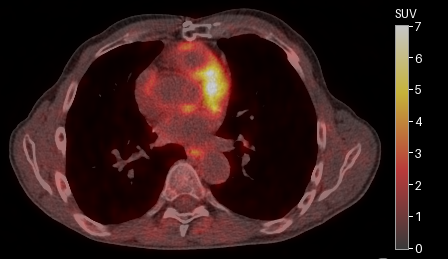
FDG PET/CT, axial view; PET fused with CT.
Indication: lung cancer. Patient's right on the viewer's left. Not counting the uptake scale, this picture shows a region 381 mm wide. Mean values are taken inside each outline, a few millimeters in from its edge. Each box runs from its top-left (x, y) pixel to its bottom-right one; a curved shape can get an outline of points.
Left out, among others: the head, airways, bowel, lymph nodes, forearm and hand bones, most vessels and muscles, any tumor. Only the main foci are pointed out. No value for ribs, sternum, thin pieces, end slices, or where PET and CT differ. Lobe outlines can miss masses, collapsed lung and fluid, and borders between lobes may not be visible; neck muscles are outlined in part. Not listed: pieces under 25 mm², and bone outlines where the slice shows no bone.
Chest.
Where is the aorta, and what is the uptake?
At (154, 76) to (193, 106) and (199, 150) to (230, 184); SUVmean 1.2.
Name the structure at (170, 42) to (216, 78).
Right ventricle, SUVmean 1.9.
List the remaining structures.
Right atrium: (133, 67) to (156, 115); SUVmean 1.6
Left ribs: (274, 39) to (303, 77) and (318, 122) to (324, 147) and (311, 164) to (321, 184) and (298, 192) to (313, 214) and (206, 195) to (226, 211) and (261, 219) to (289, 232)
Left deep back muscles: (190, 219) to (241, 240); SUVmean 1.1
Right ribs: (96, 38) to (128, 56) and (65, 84) to (75, 112) and (56, 127) to (66, 153) and (56, 173) to (70, 201) and (148, 200) to (163, 215) and (76, 215) to (110, 235)
Right middle lobe: (67, 41) to (161, 149); SUVmean 0.3
Sternum: (182, 23) to (212, 41)
Vertebrae (parts of two levels): (164, 164) to (203, 200) and (164, 209) to (207, 223) and (181, 224) to (187, 235); SUVmean 1.2
Left scapula: outline (358, 144) (360, 151) (352, 165) (344, 172) (337, 187) (324, 198) (319, 199) (324, 191) (335, 185) (347, 153)
Right deep back muscles: (139, 221) to (178, 240); SUVmean 1.1
Right lower lobe: (67, 130) to (184, 223); SUVmean 0.5
Left atrium: (159, 105) to (216, 144); SUVmean 1.4
Left lower lobe: (211, 130) to (317, 218); SUVmean 0.4
Right scapula: outline (26, 136) (34, 144) (38, 172) (49, 186) (50, 192) (39, 182) (27, 159) (23, 147) (23, 140)
Left upper lobe: (219, 35) to (317, 143); SUVmean 0.3
Myocardium: (201, 65) to (232, 101); SUVmean 6.1